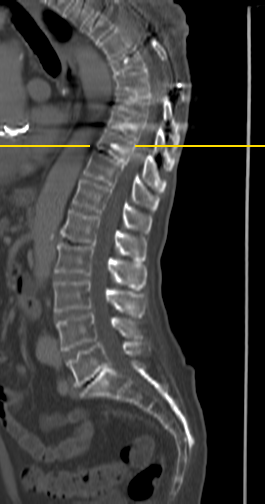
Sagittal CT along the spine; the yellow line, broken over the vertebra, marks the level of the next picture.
The line crosses the T10 vertebral body.
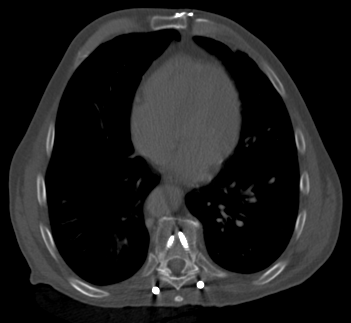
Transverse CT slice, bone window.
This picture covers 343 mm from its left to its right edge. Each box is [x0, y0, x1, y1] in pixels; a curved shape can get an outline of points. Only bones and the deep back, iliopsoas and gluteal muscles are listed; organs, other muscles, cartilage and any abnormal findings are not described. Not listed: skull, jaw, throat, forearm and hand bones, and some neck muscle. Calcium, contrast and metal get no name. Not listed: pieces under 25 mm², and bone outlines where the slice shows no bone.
The part of T8 is at [174, 294, 183, 301]. The part of T9 is at [159, 273, 196, 289]. T10 vertebra at [156, 217, 198, 273]. The sternum is at [151, 14, 186, 29]. Left deep back muscles: [211, 282, 235, 293]. The right deep back muscles are at [125, 288, 153, 306]. The right ribs are at [74, 51, 88, 67] and [46, 124, 53, 156] and [37, 174, 45, 206] and [40, 224, 56, 260] and [143, 257, 151, 275] and [69, 279, 108, 297]. Left ribs at [266, 68, 284, 96] and [296, 130, 304, 153] and [300, 173, 308, 193] and [296, 211, 305, 240] and [198, 254, 226, 276] and [253, 262, 284, 284].